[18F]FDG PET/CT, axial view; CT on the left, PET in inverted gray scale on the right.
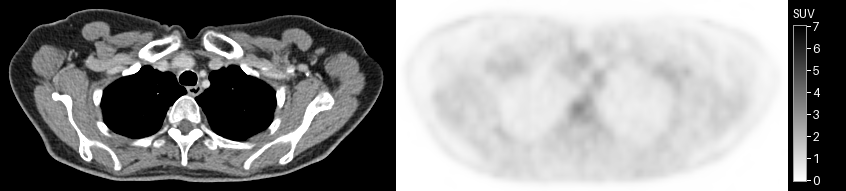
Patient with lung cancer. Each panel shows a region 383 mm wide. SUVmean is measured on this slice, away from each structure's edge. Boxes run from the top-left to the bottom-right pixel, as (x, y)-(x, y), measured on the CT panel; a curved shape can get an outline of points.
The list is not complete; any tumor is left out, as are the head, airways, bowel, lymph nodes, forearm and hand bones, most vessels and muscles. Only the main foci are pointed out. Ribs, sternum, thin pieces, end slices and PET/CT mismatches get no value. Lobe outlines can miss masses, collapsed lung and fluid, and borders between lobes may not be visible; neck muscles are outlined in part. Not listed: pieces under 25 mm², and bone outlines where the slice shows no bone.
The slice passes through the chest.
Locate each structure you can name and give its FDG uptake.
| Structure | Location | Uptake |
|---|---|---|
| left upper lobe | (197, 65)-(275, 140) | SUVmean 0.6 |
| right upper lobe | (102, 67)-(185, 136) | SUVmean 0.6 |
| left deep back muscles | (189, 142)-(216, 163) | SUVmean 1.1 |
| right deep back muscles | (152, 141)-(179, 160) | SUVmean 1.1 |
| left clavicle | (205, 33)-(244, 59) | SUVmean 0.9 |
| right clavicle | (137, 37)-(178, 60) | SUVmean 1.0 |
| left scapula | outline (321, 92) (328, 93) (333, 103) (330, 108) (314, 115) (295, 145) (292, 157) (280, 162) (290, 145) (279, 143) (263, 150) (247, 167) (248, 159) (255, 152) (301, 123) (307, 106) | SUVmean 1.1 |
| right scapula | outline (55, 92) (70, 97) (75, 124) (89, 140) (99, 141) (114, 153) (117, 169) (113, 168) (112, 161) (100, 147) (91, 148) (88, 160) (81, 156) (77, 131) (69, 120) (65, 105) (53, 98) | SUVmean 1.2 |
| vertebrae (parts of two levels) | (169, 96)-(199, 123) and outline (169, 131) (174, 133) (179, 131) (182, 136) (187, 136) (191, 131) (192, 133) (201, 131) (201, 135) (191, 142) (185, 153) (185, 164) (182, 163) (182, 150) (169, 135) and (205, 139)-(216, 149) and (154, 141)-(162, 146) | SUVmean 2.5 |
| right ribs | (123, 64)-(139, 75) and (94, 91)-(101, 104) and (98, 122)-(108, 135) and (135, 138)-(152, 146) | - |
| left ribs | (242, 65)-(258, 76) and (277, 90)-(284, 107) and (269, 120)-(279, 133) and (202, 125)-(251, 147) | - |